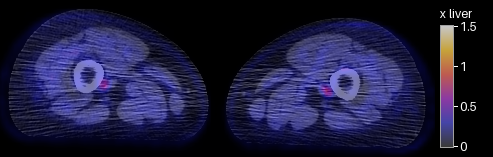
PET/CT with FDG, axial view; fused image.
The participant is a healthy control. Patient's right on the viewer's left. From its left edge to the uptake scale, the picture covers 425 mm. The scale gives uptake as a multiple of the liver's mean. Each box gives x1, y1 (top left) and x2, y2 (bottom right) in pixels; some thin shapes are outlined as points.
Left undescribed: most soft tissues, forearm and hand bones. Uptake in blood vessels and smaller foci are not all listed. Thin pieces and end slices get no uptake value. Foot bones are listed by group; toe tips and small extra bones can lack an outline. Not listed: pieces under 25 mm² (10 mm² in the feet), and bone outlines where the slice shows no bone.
The slice passes through the thighs.
Left femur, x1=330 y1=68 x2=359 y2=100, about 0.2 x liver. Right femur x1=74 y1=60 x2=103 y2=92: about 0.2 x liver.